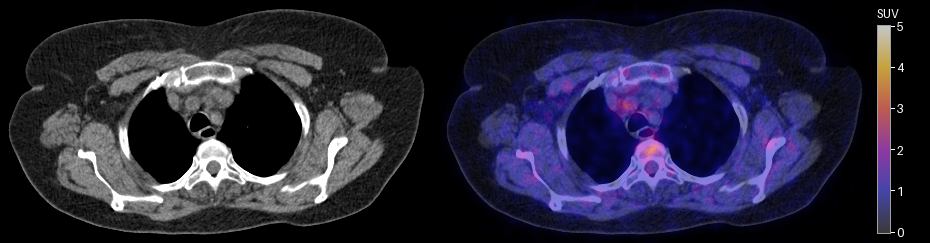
[18F]FDG PET/CT, transverse slice; left: CT; right: fused PET/CT.
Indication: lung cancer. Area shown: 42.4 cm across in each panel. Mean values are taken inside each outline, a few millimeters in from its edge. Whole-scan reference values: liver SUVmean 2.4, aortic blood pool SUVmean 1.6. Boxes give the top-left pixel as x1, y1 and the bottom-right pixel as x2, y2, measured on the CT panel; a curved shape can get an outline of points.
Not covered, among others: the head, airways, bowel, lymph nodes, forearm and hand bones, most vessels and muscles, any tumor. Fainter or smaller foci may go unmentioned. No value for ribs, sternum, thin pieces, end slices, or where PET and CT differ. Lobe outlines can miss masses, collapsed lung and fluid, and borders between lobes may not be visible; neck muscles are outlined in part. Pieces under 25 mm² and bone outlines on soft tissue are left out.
Thoracic level.
| Structure | Location | Uptake |
|---|---|---|
| lower lobe of the left lung | x1=234 y1=157 x2=278 y2=176 | - |
| upper lobe of the left lung | x1=218 y1=77 x2=300 y2=165 | mean SUV 0.5, well below the liver |
| upper lobe of the right lung | x1=130 y1=89 x2=198 y2=182 | mean SUV 0.5, well below the liver |
| left paraspinal muscles | x1=219 y1=182 x2=246 y2=201 | mean SUV 0.8 |
| right paraspinal muscles | x1=182 y1=183 x2=210 y2=204 | mean SUV 0.9 |
| left scapula | outline 342,135 347,141 334,156 323,200 315,201 320,190 314,184 307,183 290,193 280,191 286,185 294,187 323,173 329,143 | - |
| right scapula | outline 79,150 94,153 99,174 119,194 135,197 156,195 162,201 126,201 122,208 115,209 111,205 110,189 95,173 93,163 79,156 | - |
| sternum | x1=180 y1=62 x2=235 y2=84 | - |
| vertebrae (parts of two levels) | x1=197 y1=140 x2=227 y2=155 and outline 205,159 224,159 225,164 244,179 244,184 222,178 214,187 207,179 200,179 186,189 186,180 199,170 200,160 | - |
| right ribs | x1=142 y1=74 x2=166 y2=97 and x1=119 y1=128 x2=129 y2=157 and outline 194,158 197,160 197,166 183,185 169,190 159,190 153,187 177,181 191,167 | - |
| left ribs | x1=295 y1=101 x2=309 y2=134 and outline 229,155 240,168 256,177 264,178 284,174 277,181 269,184 250,181 229,164 | - |